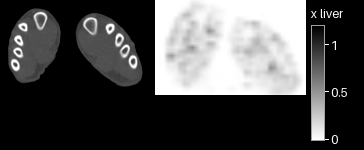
PET/CT with FDG, axial slice (bone window); left: CT; right: PET, darker meaning more uptake.
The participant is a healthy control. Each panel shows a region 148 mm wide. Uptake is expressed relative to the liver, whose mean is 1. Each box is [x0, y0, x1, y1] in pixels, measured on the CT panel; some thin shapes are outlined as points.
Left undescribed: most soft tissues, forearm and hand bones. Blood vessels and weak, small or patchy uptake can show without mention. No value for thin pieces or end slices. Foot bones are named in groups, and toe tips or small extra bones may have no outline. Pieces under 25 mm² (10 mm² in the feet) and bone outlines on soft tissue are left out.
Ankle or foot level.
| Structure | Location | Uptake |
|---|---|---|
| left metatarsal bones | outline 107,23 114,25 115,31 123,36 130,51 135,55 135,69 120,56 114,44 114,36 105,30 and [83, 17, 98, 35] | mean uptake 0.1 times the liver's |
| right metatarsal bones | [11, 22, 28, 71] and [33, 11, 47, 30] | mean uptake 0.2 times the liver's |